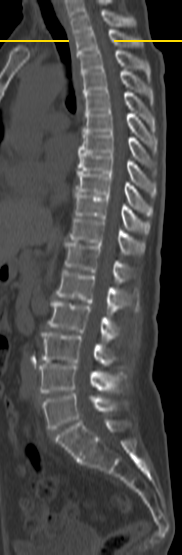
The yellow line on this side view shows where the following axial slice lies.
The slice is at T2.
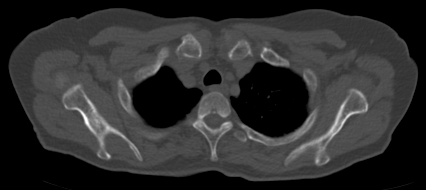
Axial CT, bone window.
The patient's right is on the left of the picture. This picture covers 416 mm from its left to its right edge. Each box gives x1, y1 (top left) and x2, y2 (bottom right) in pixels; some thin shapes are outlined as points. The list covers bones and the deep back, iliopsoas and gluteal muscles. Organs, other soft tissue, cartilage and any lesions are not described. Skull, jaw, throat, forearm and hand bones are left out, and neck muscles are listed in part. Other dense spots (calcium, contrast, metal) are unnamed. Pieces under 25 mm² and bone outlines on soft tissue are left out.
[{"structure": "T2 vertebra", "location": "outline 210,92 218,92 226,98 229,114 223,117 209,113 202,118 203,122 212,129 223,123 232,124 215,143 217,159 214,160 207,138 186,123 198,117 199,101"}, {"structure": "part of T3", "location": "x1=235 y1=132 x2=246 y2=140"}, {"structure": "left 1st rib", "location": "x1=262 y1=47 x2=288 y2=66"}, {"structure": "left 2nd rib", "location": "x1=304 y1=71 x2=315 y2=90"}, {"structure": "left 3rd rib", "location": "outline 315,109 317,111 308,130 295,139 278,145 267,145 248,137 238,124 265,137 283,138 297,131"}, {"structure": "right 1st rib", "location": "x1=138 y1=51 x2=166 y2=80"}, {"structure": "right 2nd rib", "location": "x1=118 y1=80 x2=132 y2=113"}, {"structure": "left clavicle", "location": "x1=228 y1=38 x2=252 y2=59"}, {"structure": "right clavicle", "location": "x1=175 y1=34 x2=202 y2=57"}, {"structure": "right humerus", "location": "x1=54 y1=74 x2=69 y2=92"}, {"structure": "left scapula", "location": "outline 352,88 363,93 367,109 345,121 326,148 329,159 316,164 309,150 287,161 294,149 328,127 336,109"}, {"structure": "right scapula", "location": "outline 75,84 83,87 106,120 136,147 140,159 127,142 115,134 110,134 105,140 110,157 97,154 98,143 84,125 82,115 67,109 62,102 63,93"}, {"structure": "left deep back muscles", "location": "x1=219 y1=135 x2=248 y2=157"}, {"structure": "right deep back muscles", "location": "x1=173 y1=131 x2=206 y2=154"}]